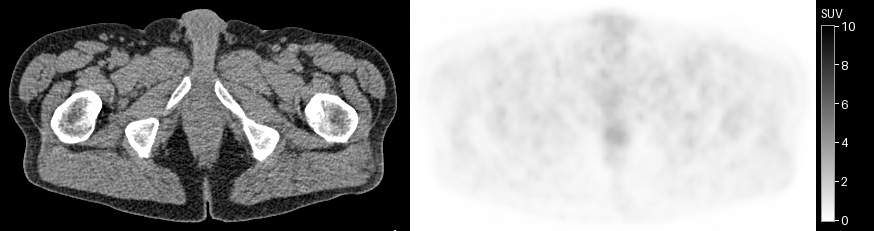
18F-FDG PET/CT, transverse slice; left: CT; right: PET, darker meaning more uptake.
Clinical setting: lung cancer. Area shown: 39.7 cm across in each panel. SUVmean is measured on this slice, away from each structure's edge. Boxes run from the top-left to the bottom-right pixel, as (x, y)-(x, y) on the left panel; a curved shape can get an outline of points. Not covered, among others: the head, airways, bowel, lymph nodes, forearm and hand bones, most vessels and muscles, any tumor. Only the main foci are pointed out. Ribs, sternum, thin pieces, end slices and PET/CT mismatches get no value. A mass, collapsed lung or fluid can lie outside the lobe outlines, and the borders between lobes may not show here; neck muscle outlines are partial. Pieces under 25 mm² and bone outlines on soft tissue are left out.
Pelvic level.
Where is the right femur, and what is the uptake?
At (50, 90)-(101, 143); SUVmean about 0.8.
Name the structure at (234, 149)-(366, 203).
Left gluteus maximus, SUVmean about 0.6.
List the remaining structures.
Left iliopsoas: (310, 79)-(327, 94)
Right inferior pubic (ischiopubic) ramus: (167, 78)-(190, 109)
Left femur: (305, 93)-(358, 142); SUVmean about 1.1
Right gluteus maximus: (44, 147)-(183, 201); SUVmean about 0.6
Right iliopsoas: (79, 68)-(104, 89); SUVmean about 1.1
Right ischium: (125, 118)-(158, 157); SUVmean about 0.9
Left inferior pubic (ischiopubic) ramus and ischium: outline (216, 81) (223, 85) (248, 119) (278, 133) (277, 143) (263, 160) (254, 157) (247, 135) (219, 100) (214, 91); SUVmean about 0.9